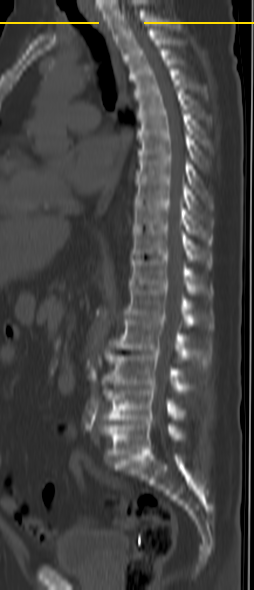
The yellow line on this side view shows where the following axial slice lies.
The slice is at T1.
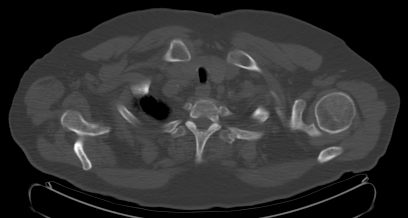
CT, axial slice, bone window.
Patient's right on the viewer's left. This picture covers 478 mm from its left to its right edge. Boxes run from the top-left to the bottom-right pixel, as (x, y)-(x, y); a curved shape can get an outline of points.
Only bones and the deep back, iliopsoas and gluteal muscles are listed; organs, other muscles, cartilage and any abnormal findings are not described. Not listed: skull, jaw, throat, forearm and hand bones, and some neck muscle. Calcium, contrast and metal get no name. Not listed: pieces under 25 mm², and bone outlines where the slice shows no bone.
[{"structure": "T1", "location": "(186, 100)-(220, 162)"}, {"structure": "part of T2", "location": "(220, 130)-(233, 143) and (172, 126)-(185, 137)"}, {"structure": "left rib 1", "location": "(252, 108)-(268, 122) and (220, 107)-(228, 115)"}, {"structure": "left rib 2", "location": "(224, 123)-(261, 139)"}, {"structure": "right rib 1", "location": "(132, 81)-(149, 95)"}, {"structure": "right rib 2", "location": "(119, 106)-(137, 124) and (163, 120)-(181, 131)"}, {"structure": "left clavicle", "location": "(228, 51)-(262, 72) and (276, 108)-(283, 117) and (270, 92)-(277, 100)"}, {"structure": "right clavicle", "location": "(162, 39)-(190, 61)"}, {"structure": "left humerus", "location": "(314, 92)-(355, 135)"}, {"structure": "left scapula", "location": "(289, 100)-(323, 136) and (318, 145)-(343, 161)"}, {"structure": "right scapula", "location": "outline (68, 109) (79, 111) (88, 121) (101, 122) (109, 127) (107, 132) (90, 136) (84, 141) (83, 149) (91, 163) (88, 169) (83, 168) (73, 151) (77, 135) (64, 128) (60, 122) (62, 114)"}, {"structure": "left paraspinal muscles", "location": "(206, 137)-(231, 160)"}, {"structure": "right paraspinal muscles", "location": "(168, 134)-(194, 157)"}]